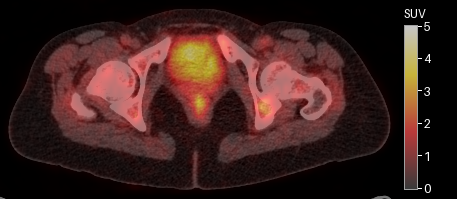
[18F]FDG PET/CT, axial slice; fused image.
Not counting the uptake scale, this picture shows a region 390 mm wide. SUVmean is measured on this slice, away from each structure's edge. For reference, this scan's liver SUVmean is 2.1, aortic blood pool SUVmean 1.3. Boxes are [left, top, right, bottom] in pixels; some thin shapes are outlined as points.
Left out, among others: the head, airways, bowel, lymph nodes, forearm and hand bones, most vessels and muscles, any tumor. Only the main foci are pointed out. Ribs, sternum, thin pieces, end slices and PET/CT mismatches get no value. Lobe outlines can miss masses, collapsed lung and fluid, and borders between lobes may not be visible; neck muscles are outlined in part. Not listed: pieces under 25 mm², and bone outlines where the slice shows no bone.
The slice passes through the pelvis.
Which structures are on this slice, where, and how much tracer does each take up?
Urinary bladder [166, 34, 225, 80]: peak SUV 4.1 in this picture. Left femoral artery: [263, 36, 271, 45]. The right femoral artery is at [122, 34, 130, 44]. Left femoral vein at [252, 37, 264, 48]. The right femoral vein is at [129, 39, 139, 47]. Left gluteus maximus, [222, 119, 331, 162], SUVmean 0.5. Right gluteus maximus [58, 112, 173, 158]: SUVmean 0.5. Right gluteus medius: [60, 88, 73, 108]. Left iliopsoas, [272, 42, 305, 68], SUVmean 0.8. Right iliopsoas, [91, 39, 122, 55], SUVmean 0.7. Left acetabulum, superior pubic ramus and ischium outline 218,34 227,36 256,60 254,82 257,90 264,89 278,97 281,105 265,127 255,127 255,105 245,63 241,59 226,59 215,39: SUVmean 1.9. Right hip bone around the acetabulum outline 166,37 171,37 167,55 161,62 155,62 145,76 141,100 145,130 138,130 111,105 134,96 140,85 140,77 128,60: SUVmean 1.4. Left femur [260, 60, 331, 119]: SUVmean 1.1. Right femur, [87, 60, 134, 103] and [72, 94, 92, 116], SUVmean 1.3.
Increased uptake in or close to the urinary bladder lies at [186, 49, 191, 58]; peak SUV 4.1 in this picture.